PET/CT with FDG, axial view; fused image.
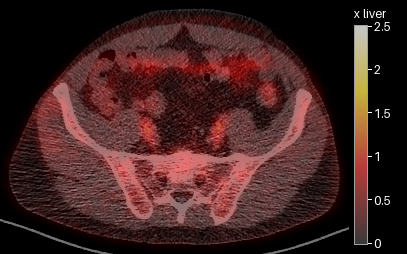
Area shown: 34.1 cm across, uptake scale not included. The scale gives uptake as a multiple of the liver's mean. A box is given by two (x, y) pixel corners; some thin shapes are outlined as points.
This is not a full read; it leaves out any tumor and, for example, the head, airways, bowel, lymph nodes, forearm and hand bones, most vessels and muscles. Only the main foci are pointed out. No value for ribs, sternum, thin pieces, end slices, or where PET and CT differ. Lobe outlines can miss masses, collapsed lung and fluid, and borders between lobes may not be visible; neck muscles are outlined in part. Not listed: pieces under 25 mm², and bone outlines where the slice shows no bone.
The slice passes through the pelvis.
| Structure | Location | Uptake |
|---|---|---|
| left iliac artery | (220, 114)-(225, 120) | - |
| right iliac artery | (143, 117)-(151, 127) | - |
| left iliac vein | (212, 125)-(225, 142) | - |
| right iliac vein | (143, 128)-(157, 142) | - |
| left deep back muscles | (187, 206)-(209, 227) | mean uptake 0.2 times the liver's |
| right deep back muscles | (153, 205)-(175, 225) | mean uptake 0.2 times the liver's |
| left gluteus maximus | (235, 191)-(294, 225) | mean uptake 0.2 times the liver's |
| right gluteus maximus | (53, 178)-(131, 225) | mean uptake 0.2 times the liver's |
| left gluteus medius | outline (315, 115) (322, 118) (325, 125) (325, 140) (316, 167) (299, 181) (247, 199) (244, 194) (255, 175) (291, 151) (309, 130) (310, 120) | mean uptake 0.3 times the liver's |
| right gluteus medius | outline (41, 118) (48, 121) (54, 133) (70, 148) (105, 168) (114, 178) (117, 190) (101, 190) (50, 167) (39, 147) (38, 123) | mean uptake 0.3 times the liver's |
| right gluteus minimus | outline (52, 103) (57, 105) (66, 131) (91, 151) (64, 142) (55, 133) (50, 119) | - |
| left iliopsoas | (223, 95)-(296, 153) | mean uptake 0.3 times the liver's |
| right iliopsoas | (73, 101)-(142, 148) | mean uptake 0.3 times the liver's |
| left ilium | outline (298, 89) (311, 95) (299, 136) (255, 169) (228, 219) (215, 224) (210, 208) (224, 183) (240, 165) (238, 154) (254, 157) (283, 139) (297, 114) | mean uptake 0.6 times the liver's |
| right ilium | outline (59, 83) (65, 83) (68, 88) (72, 110) (83, 130) (101, 145) (128, 154) (126, 162) (151, 203) (151, 214) (145, 219) (136, 216) (126, 204) (126, 195) (106, 158) (67, 130) (61, 105) (53, 94) | mean uptake 0.6 times the liver's |
| sacrum | (127, 151)-(240, 222) | mean uptake 0.6 times the liver's |